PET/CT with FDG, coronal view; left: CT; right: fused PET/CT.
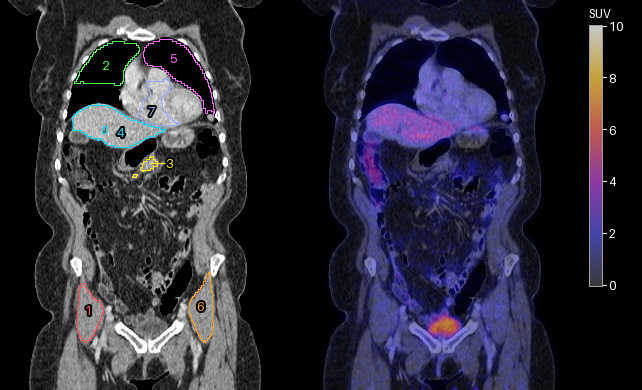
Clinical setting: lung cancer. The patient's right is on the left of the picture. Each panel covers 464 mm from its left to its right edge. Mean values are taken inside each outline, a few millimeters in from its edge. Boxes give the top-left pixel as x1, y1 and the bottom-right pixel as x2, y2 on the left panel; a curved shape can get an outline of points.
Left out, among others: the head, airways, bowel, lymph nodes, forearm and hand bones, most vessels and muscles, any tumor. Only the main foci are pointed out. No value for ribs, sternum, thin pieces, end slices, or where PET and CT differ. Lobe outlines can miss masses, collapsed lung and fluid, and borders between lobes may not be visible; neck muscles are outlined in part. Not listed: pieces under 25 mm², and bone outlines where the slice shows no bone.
The plane lies in the front part of the trunk.
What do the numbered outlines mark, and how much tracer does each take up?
1: right iliopsoas muscle, mean SUV 1.4
2: upper lobe of the right lung, mean SUV 0.4
3: pancreas, mean SUV 1.1
4: liver, mean SUV 3.1
5: upper lobe of the left lung, mean SUV 0.4
6: left iliopsoas muscle, mean SUV 1.4
7: right ventricle, mean SUV 1.9
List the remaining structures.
Bladder: x1=134 y1=317 x2=166 y2=338; SUV up to 7.4 here
Gallbladder: x1=70 y1=131 x2=87 y2=141; mean SUV 2.2
Lower lobe of the right lung: x1=67 y1=114 x2=71 y2=119
Middle lobe of the right lung: x1=68 y1=82 x2=120 y2=113; mean SUV 0.6
Stomach with its contents: x1=121 y1=137 x2=157 y2=168 and x1=161 y1=126 x2=193 y2=147; mean SUV 0.7
Heart muscle: x1=162 y1=86 x2=202 y2=121; mean SUV 1.7
Right atrium: x1=119 y1=88 x2=141 y2=115; mean SUV 1.9
Left ventricle: x1=173 y1=92 x2=197 y2=117; mean SUV 1.7
Aorta: x1=125 y1=62 x2=141 y2=91; mean SUV 1.9
Left external iliac or femoral artery: x1=180 y1=302 x2=186 y2=308
Right external iliac or femoral artery: x1=105 y1=306 x2=111 y2=312
Right femoral artery: x1=93 y1=336 x2=96 y2=342
Left external iliac or femoral vein: x1=177 y1=307 x2=185 y2=320
Right external iliac or femoral vein: x1=106 y1=313 x2=113 y2=325
Pulmonary artery: x1=147 y1=67 x2=166 y2=80; mean SUV 1.8
Left pubis: outline 175,321 182,324 179,331 173,333 158,351 149,351 149,339 161,334; mean SUV 1.6
Left iliac bone: x1=210 y1=253 x2=223 y2=275; mean SUV 0.9
Right pubis: x1=116 y1=322 x2=145 y2=351; mean SUV 1.9
Right iliac bone: x1=71 y1=257 x2=80 y2=275; mean SUV 1.3
Sternum: x1=127 y1=28 x2=153 y2=40
Right ribs: x1=100 y1=39 x2=108 y2=44 and x1=82 y1=56 x2=88 y2=63 and x1=72 y1=73 x2=76 y2=80 and x1=67 y1=92 x2=70 y2=98 and x1=63 y1=111 x2=66 y2=119 and x1=57 y1=133 x2=61 y2=140 and x1=55 y1=159 x2=59 y2=168
Left ribs: x1=177 y1=39 x2=185 y2=44 and x1=193 y1=54 x2=198 y2=61 and x1=205 y1=71 x2=209 y2=78 and x1=212 y1=92 x2=216 y2=98 and x1=215 y1=112 x2=219 y2=119 and x1=220 y1=133 x2=223 y2=141 and x1=223 y1=157 x2=226 y2=166 and x1=217 y1=174 x2=224 y2=181